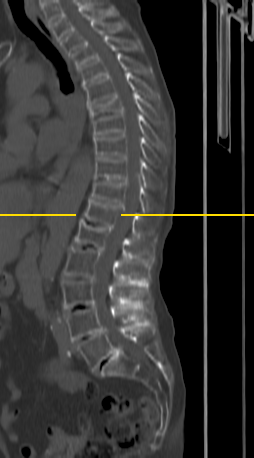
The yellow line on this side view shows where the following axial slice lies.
The line runs through the body of T12.
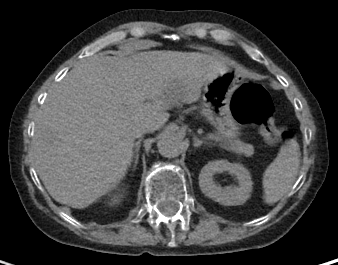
CT, axial slice, soft-tissue window.
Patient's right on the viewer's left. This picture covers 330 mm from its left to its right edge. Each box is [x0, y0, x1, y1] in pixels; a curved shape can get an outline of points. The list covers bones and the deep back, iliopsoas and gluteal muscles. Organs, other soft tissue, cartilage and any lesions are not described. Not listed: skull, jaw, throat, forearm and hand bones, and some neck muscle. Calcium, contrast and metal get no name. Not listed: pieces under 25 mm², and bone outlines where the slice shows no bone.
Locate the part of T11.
At [169, 239, 174, 246].
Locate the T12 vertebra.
At [146, 166, 189, 229].
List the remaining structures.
Right deep back muscles: [99, 226, 165, 244]
Right ribs: [79, 48, 89, 57] and [55, 69, 66, 80] and [38, 93, 45, 103] and [29, 123, 32, 135] and [30, 169, 41, 189] and [61, 213, 80, 226]
Left deep back muscles: [180, 221, 238, 244]
Left ribs: [253, 52, 265, 62] and [278, 76, 287, 85] and [295, 99, 301, 109] and [304, 129, 310, 142] and [292, 175, 304, 192] and [246, 216, 268, 225]